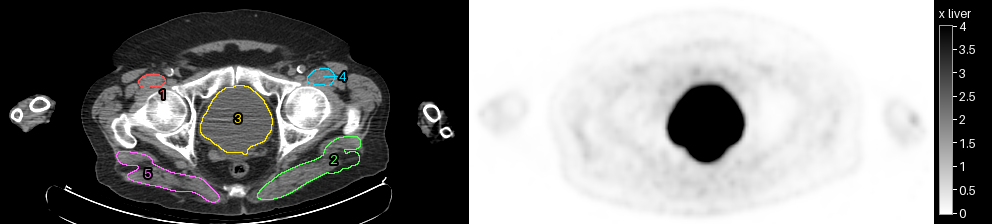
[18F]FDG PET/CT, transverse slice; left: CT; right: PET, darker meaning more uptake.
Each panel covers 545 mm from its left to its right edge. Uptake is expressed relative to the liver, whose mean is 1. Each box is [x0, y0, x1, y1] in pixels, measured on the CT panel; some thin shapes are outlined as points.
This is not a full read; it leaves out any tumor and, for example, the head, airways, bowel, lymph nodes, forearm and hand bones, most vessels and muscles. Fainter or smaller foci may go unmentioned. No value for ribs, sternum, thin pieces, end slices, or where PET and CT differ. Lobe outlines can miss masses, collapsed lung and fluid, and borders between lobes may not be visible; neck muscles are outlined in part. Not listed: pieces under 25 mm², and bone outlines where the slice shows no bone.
The slice passes through the pelvis.
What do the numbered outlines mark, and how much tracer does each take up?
1: right iliopsoas muscle, about 0.4 x liver
2: left gluteus maximus, about 0.3 x liver
3: bladder, peak above the display maximum of 4 x liver
4: left iliopsoas muscle, about 0.3 x liver
5: right gluteus maximus, about 0.4 x liver
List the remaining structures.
Left femoral artery: [296, 65, 305, 72]
Right femoral artery: [165, 68, 173, 76]
Left femoral vein: [288, 68, 295, 75]
Right femoral vein: [175, 70, 179, 76]
Right gluteus medius: [103, 118, 107, 126]
Left pelvic bone: outline 240,67 298,83 295,90 283,97 281,109 295,122 316,129 314,135 282,156 279,151 281,135 276,113 277,100 272,95 260,92 248,80 237,80 236,73; about 0.3 x liver
Right pelvic bone: outline 224,68 231,68 233,71 232,81 221,84 208,97 199,98 194,106 196,114 192,134 193,154 187,159 156,136 160,131 175,128 190,112 188,101 173,87 193,82 212,71; about 0.5 x liver
Coccyx or lowest sacrum: [229, 186, 244, 196]
Left femur: [286, 86, 332, 129] and [345, 108, 358, 133]; about 0.1 x liver
Right femur: [112, 90, 186, 147]; about 0.3 x liver